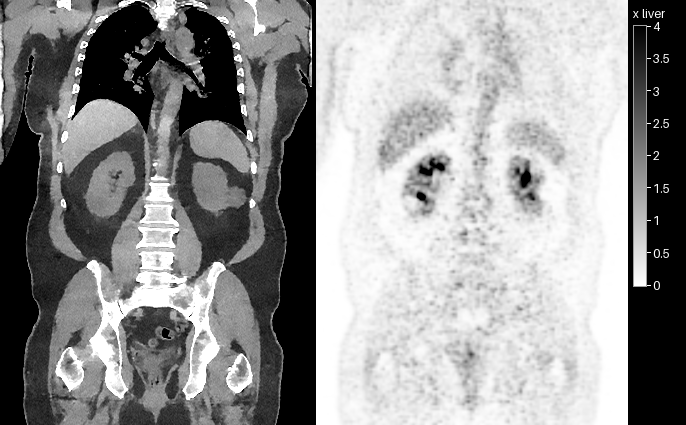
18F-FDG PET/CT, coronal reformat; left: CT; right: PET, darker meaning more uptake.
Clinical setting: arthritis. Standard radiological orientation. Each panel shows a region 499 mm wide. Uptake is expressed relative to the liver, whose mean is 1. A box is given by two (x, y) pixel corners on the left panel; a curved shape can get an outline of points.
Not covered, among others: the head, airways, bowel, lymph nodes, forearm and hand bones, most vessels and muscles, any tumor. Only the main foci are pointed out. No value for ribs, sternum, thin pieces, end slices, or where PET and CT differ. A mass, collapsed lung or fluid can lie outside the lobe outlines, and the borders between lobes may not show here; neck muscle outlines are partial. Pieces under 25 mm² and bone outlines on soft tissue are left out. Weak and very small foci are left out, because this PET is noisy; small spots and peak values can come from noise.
The plane lies in the back part of the trunk.
The left kidney is at (192, 161)-(228, 210), mean uptake 2.3 times the liver's. Right kidney (85, 151)-(134, 215): mean uptake 1.8 times the liver's. The liver is at (63, 99)-(137, 173), mean uptake on this slice 1.2 times the whole liver's mean. The left lower lobe is at (179, 72)-(245, 133), mean uptake 0.4 times the liver's. The right lower lobe is at (74, 69)-(153, 129), mean uptake 0.4 times the liver's. The right middle lobe is at (108, 69)-(120, 70). Left upper lobe (185, 6)-(235, 79): mean uptake 0.4 times the liver's. The right upper lobe is at (82, 5)-(155, 74), mean uptake 0.4 times the liver's. The spleen is at (190, 120)-(249, 171), mean uptake 1.0 times the liver's. Aorta (158, 79)-(182, 160) and (175, 27)-(193, 50): mean uptake 1.1 times the liver's. The pulmonary artery is at (182, 52)-(193, 61). The left gluteus maximus is at (225, 407)-(246, 424), mean uptake 0.3 times the liver's. Right gluteus maximus, (62, 404)-(85, 424), mean uptake 0.3 times the liver's. Left gluteus medius, (214, 272)-(255, 351), mean uptake 0.4 times the liver's. Right gluteus medius (57, 267)-(93, 349): mean uptake 0.4 times the liver's. The left gluteus minimus is at outline (212, 320) (215, 322) (217, 328) (228, 337) (229, 343) (231, 344) (231, 350) (227, 351) (214, 333), mean uptake 0.4 times the liver's. The right gluteus minimus is at outline (96, 306) (100, 309) (100, 320) (95, 333) (89, 337) (85, 344) (75, 346) (83, 332) (91, 324), mean uptake 0.6 times the liver's. The left psoas is at (174, 204)-(199, 273), mean uptake 0.3 times the liver's. Left iliopsoas: (197, 275)-(203, 283). Right iliopsoas (101, 204)-(140, 299): mean uptake 0.3 times the liver's. Left ilium, acetabulum and ischium outline (215, 261) (221, 262) (224, 268) (217, 276) (212, 296) (207, 306) (207, 324) (217, 342) (218, 349) (205, 366) (206, 375) (201, 390) (191, 398) (185, 398) (182, 389) (189, 378) (190, 351) (194, 339) (194, 331) (196, 330) (189, 316) (192, 313) (194, 300) (196, 299) (196, 286) (202, 296) (208, 293) (208, 272): mean uptake 0.5 times the liver's. Right ilium, acetabulum and ischium outline (90, 260) (96, 261) (100, 271) (104, 296) (108, 301) (116, 300) (121, 314) (117, 324) (118, 345) (120, 346) (120, 378) (126, 387) (121, 396) (114, 394) (105, 384) (105, 369) (107, 367) (91, 345) (91, 336) (101, 323) (103, 307) (97, 293) (93, 272) (86, 265): mean uptake 0.5 times the liver's. Sacrum, (119, 282)-(193, 316), mean uptake 0.6 times the liver's. Left femur (226, 354)-(251, 391): mean uptake 0.3 times the liver's. Right femur (56, 346)-(82, 389) and (91, 346)-(96, 355): mean uptake 0.3 times the liver's. Left scapula: outline (245, 0) (256, 0) (256, 3) (254, 4) (256, 7) (256, 19) (260, 24) (263, 24) (263, 30) (260, 30) (257, 34) (255, 34) (253, 31) (255, 30) (255, 10) (252, 8) (252, 5). Right scapula at (57, 0)-(70, 9). The vertebrae (parts of 8 levels) are at (154, 0)-(174, 13) and (156, 12)-(169, 25) and (152, 174)-(165, 178) and (146, 182)-(171, 199) and (140, 204)-(177, 224) and (136, 226)-(177, 246) and (140, 251)-(173, 269) and (135, 271)-(184, 286), mean uptake 0.8 times the liver's. Right ribs: (119, 0)-(138, 5) and (141, 1)-(154, 8) and (96, 15)-(107, 21) and (87, 29)-(95, 34) and (80, 41)-(86, 46) and (77, 55)-(84, 60) and (75, 67)-(81, 75) and (72, 85)-(79, 93) and (68, 105)-(74, 116) and (62, 131)-(67, 141) and (57, 162)-(61, 171) and (61, 199)-(64, 206). The left ribs are at (174, 0)-(205, 6) and (218, 17)-(227, 23) and (228, 30)-(234, 35) and (232, 42)-(239, 49) and (235, 55)-(241, 61) and (237, 67)-(242, 75) and (237, 84)-(243, 93) and (241, 105)-(246, 115) and (247, 131)-(251, 141) and (251, 161)-(255, 173) and (249, 199)-(254, 206).
On PET there is increased uptake at (196, 161)-(215, 189), (198, 191)-(203, 194) and (204, 189)-(219, 200), in or next to the left kidney (highest among them: peak over 4 x liver, where the scale ends). On PET there is increased uptake at (97, 181)-(114, 186), (99, 190)-(114, 204) and (100, 156)-(130, 176), in or next to the right kidney (brightest of these: peak over 4 x liver, where the scale ends).
There is increased uptake at (152, 352)-(157, 356) (peak uptake 2.9 times the liver's mean).